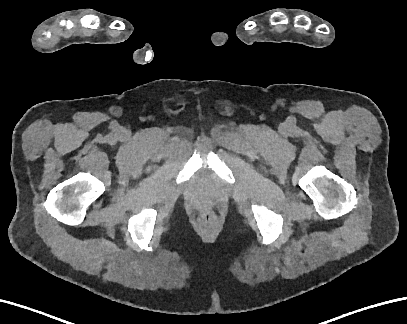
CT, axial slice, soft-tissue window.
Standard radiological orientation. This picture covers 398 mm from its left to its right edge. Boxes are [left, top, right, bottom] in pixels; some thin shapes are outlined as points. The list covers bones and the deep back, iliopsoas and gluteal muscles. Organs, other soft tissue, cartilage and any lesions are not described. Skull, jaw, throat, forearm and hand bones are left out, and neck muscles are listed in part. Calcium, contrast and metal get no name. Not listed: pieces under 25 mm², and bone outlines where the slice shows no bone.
The slice passes through the pelvis.
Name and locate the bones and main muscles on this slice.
Left ischium at [251, 204, 282, 244]. The left pubis is at [206, 151, 236, 186]. Right ischium: [128, 208, 156, 250]. Right pubis at [176, 153, 201, 183]. Left femur: [299, 165, 356, 218]. Right femur at [44, 171, 104, 224]. Left gluteus maximus: [235, 216, 368, 282]. Right gluteus maximus at [39, 220, 186, 287]. Left iliopsoas muscle at [302, 143, 321, 167]. Right iliopsoas muscle: [81, 149, 106, 173].